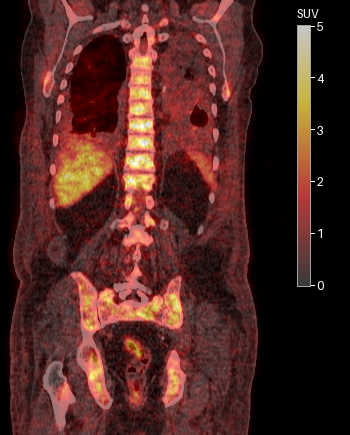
FDG PET/CT, coronal reformat; PET fused with CT.
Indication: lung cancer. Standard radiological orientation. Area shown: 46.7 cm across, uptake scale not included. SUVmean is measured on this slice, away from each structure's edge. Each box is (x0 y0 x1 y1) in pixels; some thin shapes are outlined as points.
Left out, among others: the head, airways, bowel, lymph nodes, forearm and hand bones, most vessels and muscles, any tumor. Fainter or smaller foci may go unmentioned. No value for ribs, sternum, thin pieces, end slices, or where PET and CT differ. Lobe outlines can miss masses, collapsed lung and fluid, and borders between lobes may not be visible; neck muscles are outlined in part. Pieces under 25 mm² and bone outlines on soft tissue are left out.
The plane lies in the back part of the trunk.
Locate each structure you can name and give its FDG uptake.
Structures:
- Liver: (54 141 112 207); SUVmean 2.9
- Left lower lobe: (190 107 207 126) and (184 67 189 78)
- Right lower lobe: (69 64 124 134); SUVmean 0.7
- Right upper lobe: (74 36 124 72); SUVmean 0.6
- Spleen: (186 148 211 183); SUVmean 2.1
- Aorta: (159 81 170 113)
- Left deep back muscles: (142 227 176 280) and (149 2 165 27); SUVmean 0.7
- Right deep back muscles: (101 240 128 282) and (121 2 141 27); SUVmean 0.7
- Left gluteus maximus: (198 302 229 400) and (204 414 207 425); SUVmean 0.5
- Right gluteus maximus: (37 334 44 344)
- Left gluteus medius: (180 283 197 318); SUVmean 0.7
- Right gluteus medius: (39 276 76 363); SUVmean 0.5
- Left hip bone: (162 351 184 406); SUVmean 2.3
- Left ilium: (163 276 181 327); SUVmean 2.7
- Right ilium, acetabulum and ischium: outline 71,272 80,272 95,291 96,318 100,327 91,334 91,338 100,356 104,387 108,392 108,396 112,399 108,408 102,408 96,402 88,387 88,377 76,361 76,352 82,342 82,332 78,289 76,281 69,275; SUVmean 2.2
- Sacrum: (96 289 167 325); SUVmean 2.4
- Right femur: (43 362 74 430); SUVmean 0.9
- Left scapula: outline 221,0 232,0 230,5 229,5 227,7 227,8 225,9 223,14 221,15 220,18 218,19 218,20 215,24 215,29 220,39 220,42 222,45 222,48 223,49 223,53 224,54 224,63 223,64 223,68 224,69 224,72 225,73 225,78 226,79 226,83 227,84 227,87 228,88 228,96 226,100 225,98 223,98 223,96 222,95 222,88 223,87 223,84 224,83 224,75 223,74 223,52 221,50 219,46 218,39 215,35 215,32 212,26 210,25 210,24 208,23 207,21 195,21 193,20 193,17 195,17 196,19 202,19 203,21 204,19 210,19 211,17 212,17 213,15 215,14 216,11 218,10 219,8 219,4 221,3; SUVmean 1.5
- Right scapula: outline 62,0 65,0 76,15 88,15 90,13 94,16 93,20 90,18 89,20 75,21 70,26 58,63 54,67 53,85 50,88 49,95 46,96 43,93 43,82 48,71 57,63 68,29 69,21; SUVmean 1.5
- Vertebrae (parts of 17 levels): (142 6 147 10) and (141 15 148 23) and (123 19 130 29) and (159 19 167 25) and (133 24 154 35) and (132 34 139 51) and (147 34 153 51) and (131 52 151 70) and (129 69 150 85) and (129 86 151 100) and (128 101 152 115) and (127 118 153 132) and (125 135 153 151) and (123 152 154 170) and (123 172 153 190) and (124 193 132 207) and (146 195 152 207) and (112 212 155 245) and (159 219 167 228) and (123 234 126 245) and (149 236 151 243) and (132 244 140 260) and (125 262 141 278) and outline 133,277 138,283 146,287 150,293 148,293 147,290 141,290 137,286 134,288 133,286 128,286 122,290 115,288 116,283 128,283; SUVmean 3.3
- Right ribs: outline 119,21 120,23 115,27 102,29 101,31 92,33 95,28 98,28 102,24 110,24 111,22 and (123 34 130 42) and (73 45 80 55) and (129 49 133 59) and (65 64 72 72) and (60 81 65 89) and (57 96 62 104) and (55 111 59 123) and (53 135 56 145) and (50 165 54 173) and (49 199 53 207)
- Left ribs: (158 32 167 40) and (196 36 205 44) and (204 49 211 57) and (152 51 156 61) and (208 66 214 78) and (210 84 214 95) and (212 103 215 115) and (213 129 217 141) and (213 156 217 170) and (210 193 214 201) and (198 227 202 233)